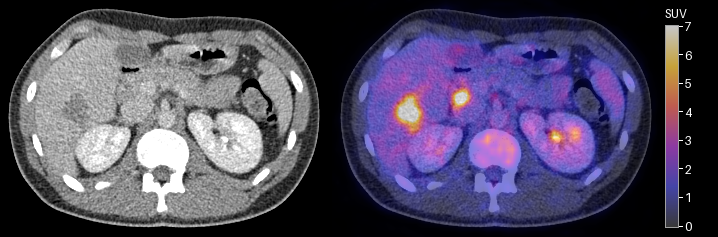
[18F]FDG PET/CT, transverse slice; left: CT; right: fused PET/CT.
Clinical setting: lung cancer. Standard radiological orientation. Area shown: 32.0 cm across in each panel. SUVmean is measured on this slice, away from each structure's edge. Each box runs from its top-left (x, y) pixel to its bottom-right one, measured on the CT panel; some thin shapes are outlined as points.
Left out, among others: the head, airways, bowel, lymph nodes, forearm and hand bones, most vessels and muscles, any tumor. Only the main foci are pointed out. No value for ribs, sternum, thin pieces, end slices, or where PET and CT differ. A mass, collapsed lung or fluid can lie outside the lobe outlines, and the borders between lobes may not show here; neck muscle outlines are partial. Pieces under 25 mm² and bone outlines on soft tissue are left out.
Abdomen.
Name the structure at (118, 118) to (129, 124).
Right adrenal gland.
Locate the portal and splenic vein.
At (140, 81) to (155, 94) and (173, 87) to (188, 98).
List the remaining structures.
Left ribs: (290, 72) to (302, 91) and (289, 132) to (294, 147) and (253, 169) to (268, 183)
Right psoas: (123, 145) to (132, 166)
Left deep back muscles: (170, 181) to (243, 215); SUVmean about 0.7
Right ribs: (52, 48) to (60, 55) and (27, 82) to (35, 100) and (33, 135) to (40, 154) and (63, 175) to (82, 189) and (96, 182) to (106, 188)
Spleen: (260, 61) to (291, 132); SUVmean about 2.3
Inferior vena cava: (121, 96) to (152, 121); SUVmean about 1.8 away from the focus
Pancreas: (132, 62) to (202, 103); SUVmean about 1.5
Left kidney: (187, 112) to (262, 172); SUVmean about 2.5
Aorta: (158, 110) to (174, 126); SUVmean about 1.8
Liver: (35, 38) to (123, 174) and (163, 44) to (199, 58); SUVmean about 2.0
Right deep back muscles: (86, 181) to (155, 214); SUVmean about 0.7
Left psoas: (189, 141) to (206, 169); SUVmean about 0.9
Vertebrae (parts of two levels): (138, 128) to (188, 192) and (143, 173) to (152, 191) and outline (150, 182) (153, 184) (157, 182) (161, 189) (164, 184) (170, 182) (174, 185) (175, 191) (163, 193) (165, 208) (160, 211) (158, 211) (160, 195) (152, 189) (147, 191); SUVmean about 3.1
Stomach: (172, 44) to (235, 74); SUVmean about 1.4
Right kidney: (75, 124) to (129, 172); SUVmean about 2.3
Left adrenal gland: (184, 101) to (191, 104)
On PET there is increased uptake at (218, 130) to (231, 141) and (239, 129) to (246, 139), in or next to the left kidney (highest among them: peak SUV 6.5 in this picture).
There is a focus of increased uptake at the edge of the inferior vena cava (peak over SUV 7, where the scale ends), at (120, 88) to (137, 108).
There is increased uptake at (62, 94) to (90, 132) (peak over SUV 7, where the scale ends).